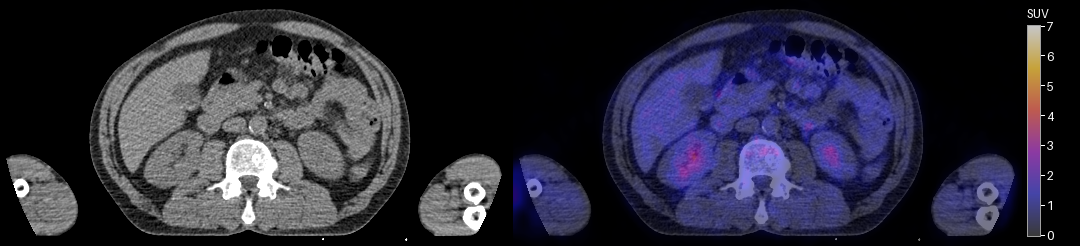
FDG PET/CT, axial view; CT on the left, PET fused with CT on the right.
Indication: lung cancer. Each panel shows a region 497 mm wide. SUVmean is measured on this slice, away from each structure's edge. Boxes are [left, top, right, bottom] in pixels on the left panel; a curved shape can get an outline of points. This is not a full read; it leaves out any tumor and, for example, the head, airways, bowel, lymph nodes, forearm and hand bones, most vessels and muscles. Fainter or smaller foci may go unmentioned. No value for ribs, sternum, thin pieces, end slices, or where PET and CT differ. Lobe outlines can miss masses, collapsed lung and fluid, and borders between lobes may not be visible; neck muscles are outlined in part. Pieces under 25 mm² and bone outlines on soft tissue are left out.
Abdomen.
[{"structure": "gallbladder", "location": "[174, 83, 200, 108]", "uptake": "SUVmean 0.8"}, {"structure": "left kidney", "location": "[298, 130, 344, 179]", "uptake": "SUVmean 1.5"}, {"structure": "right kidney", "location": "[144, 130, 199, 186]", "uptake": "SUVmean 1.7"}, {"structure": "liver", "location": "[118, 50, 210, 171]", "uptake": "SUVmean 1.3"}, {"structure": "pancreas", "location": "[221, 83, 257, 114]", "uptake": "SUVmean 1.2"}, {"structure": "aorta", "location": "[249, 115, 267, 132]", "uptake": "SUVmean 1.0"}, {"structure": "inferior vena cava", "location": "[223, 117, 245, 131]", "uptake": "SUVmean 0.7"}, {"structure": "left deep back muscles", "location": "[257, 192, 331, 228]", "uptake": "SUVmean 0.8"}, {"structure": "right deep back muscles", "location": "[167, 194, 240, 228]", "uptake": "SUVmean 0.7"}, {"structure": "left psoas", "location": "[275, 141, 302, 182]", "uptake": "SUVmean 0.5"}, {"structure": "right psoas", "location": "[200, 141, 223, 179]", "uptake": "SUVmean 0.7"}, {"structure": "vertebrae (parts of two levels)", "location": "[208, 140, 288, 199] and [232, 189, 240, 194] and [260, 190, 265, 196] and [241, 203, 254, 222]", "uptake": "SUVmean 1.5"}]